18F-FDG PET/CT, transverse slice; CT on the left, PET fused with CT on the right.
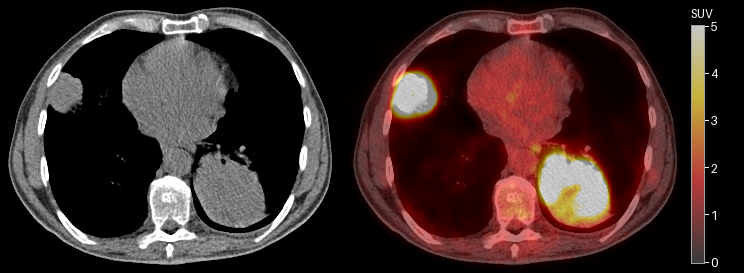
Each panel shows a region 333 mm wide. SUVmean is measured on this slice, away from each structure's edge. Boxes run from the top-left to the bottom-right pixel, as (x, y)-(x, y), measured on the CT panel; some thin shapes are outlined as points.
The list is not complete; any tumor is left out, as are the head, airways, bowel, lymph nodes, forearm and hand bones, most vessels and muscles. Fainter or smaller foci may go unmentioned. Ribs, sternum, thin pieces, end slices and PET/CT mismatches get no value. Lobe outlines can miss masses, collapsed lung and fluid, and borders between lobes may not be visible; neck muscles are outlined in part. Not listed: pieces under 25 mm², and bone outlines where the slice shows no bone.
The slice passes through the chest.
| Structure | Location | Uptake |
|---|---|---|
| left lower lobe | (252, 144)-(297, 208) and (207, 130)-(228, 145) and (195, 205)-(218, 229) and (190, 181)-(193, 200) | SUVmean 0.6 |
| right lower lobe | (49, 120)-(160, 237) | SUVmean 0.6 |
| right middle lobe | outline (116, 30) (162, 36) (159, 42) (135, 55) (120, 80) (120, 102) (128, 110) (131, 120) (84, 129) (47, 163) (44, 146) (47, 120) (67, 122) (79, 118) (95, 101) (91, 80) (81, 70) (66, 64) (81, 47) | SUVmean 0.4 |
| left upper lobe | (222, 89)-(303, 165) | SUVmean 0.5 |
| myocardium | (170, 63)-(229, 120) | SUVmean 1.2 |
| left atrium | (147, 112)-(208, 143) | SUVmean 1.6 |
| right atrium | (121, 63)-(163, 123) | SUVmean 1.6 |
| left ventricle | (169, 81)-(215, 119) | SUVmean 1.6 |
| right ventricle | (146, 40)-(217, 96) | SUVmean 1.3 |
| aorta | (163, 149)-(192, 176) | SUVmean 1.7 |
| left deep back muscles | (175, 241)-(220, 257) | SUVmean 1.3 |
| right deep back muscles | (127, 243)-(163, 259) | SUVmean 1.0 |
| sternum | (162, 17)-(201, 33) | - |
| vertebrae (parts of two levels) | (138, 177)-(200, 248) and (167, 244)-(172, 254) | SUVmean 2.1 |
| right ribs | (83, 29)-(108, 43) and (47, 66)-(60, 85) and (38, 110)-(45, 134) and (41, 158)-(48, 185) and (58, 212)-(95, 243) | - |
| left ribs | (293, 64)-(303, 86) and (304, 107)-(309, 126) and (300, 147)-(305, 169) and (255, 197)-(292, 240) | - |
Focal uptake in the right lung field, in or next to the right middle lobe, at (45, 71)-(92, 118): peak above SUV 5, the top of the scale. Increased uptake in the chest, left of the midline, next to the left lower lobe covers (192, 147)-(265, 224) (peak above SUV 5, the top of the scale).